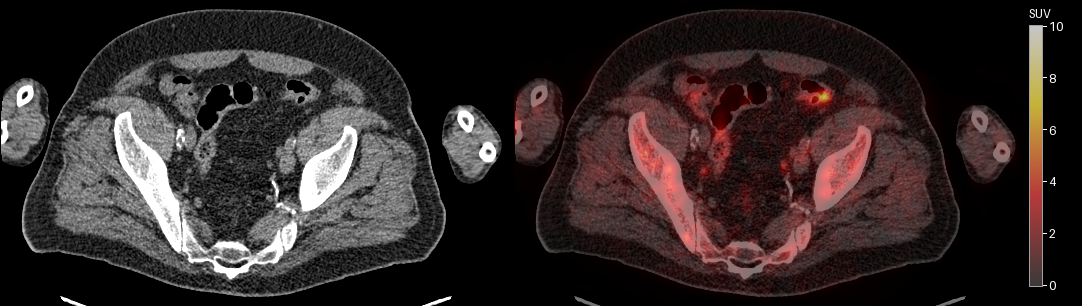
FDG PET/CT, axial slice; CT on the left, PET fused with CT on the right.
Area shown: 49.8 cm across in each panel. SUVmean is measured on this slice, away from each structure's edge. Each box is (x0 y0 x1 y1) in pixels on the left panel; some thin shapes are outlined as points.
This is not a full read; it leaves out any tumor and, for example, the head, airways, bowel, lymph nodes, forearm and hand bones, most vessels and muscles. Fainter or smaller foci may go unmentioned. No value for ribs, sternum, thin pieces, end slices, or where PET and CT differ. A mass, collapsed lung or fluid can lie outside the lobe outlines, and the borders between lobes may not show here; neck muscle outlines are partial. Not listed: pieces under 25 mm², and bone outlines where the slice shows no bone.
The slice passes through the pelvis.
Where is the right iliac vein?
At (184 128 194 148).
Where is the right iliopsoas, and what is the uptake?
At (107 97 173 153); SUVmean about 1.1.
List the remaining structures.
Left gluteus minimus: outline 366,135 371,135 380,146 373,176 348,196 335,199 357,167; SUVmean about 0.8
Left gluteus medius: (323 151 410 222); SUVmean about 0.9
Left iliac artery: (286 135 296 148)
Left gluteus maximus: (281 222 402 268); SUVmean about 0.5
Left ilium: (300 126 356 210) and (281 223 296 250); SUVmean about 2.6
Right gluteus medius: (60 135 113 205); SUVmean about 1.1
Sacrum: outline 183,220 194,241 204,251 217,243 233,242 247,248 251,254 257,254 270,246 279,232 282,254 276,262 254,262 247,271 229,277 215,271 210,261 189,261 188,254 183,251; SUVmean about 1.5
Left iliopsoas: (297 106 371 156); SUVmean about 1.1
Right gluteus minimus: outline 97,120 105,121 114,156 133,181 137,194 115,182 98,160 92,139 92,126; SUVmean about 1.0
Left external iliac vein: (280 148 294 173); SUVmean about 1.8
Right gluteus maximus: outline 58,203 106,209 131,218 168,243 179,255 183,267 166,264 111,237 64,227 55,216; SUVmean about 0.6
Right ilium: (114 112 180 245); SUVmean about 2.7
Right external iliac artery: (177 125 183 147)
There is increased uptake outside the named organs at (298 91 315 101) (peak SUV 6.7 in this picture).